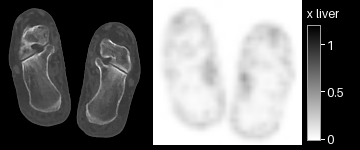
18F-FDG PET/CT, axial slice (bone window); left: CT; right: PET, darker meaning more uptake.
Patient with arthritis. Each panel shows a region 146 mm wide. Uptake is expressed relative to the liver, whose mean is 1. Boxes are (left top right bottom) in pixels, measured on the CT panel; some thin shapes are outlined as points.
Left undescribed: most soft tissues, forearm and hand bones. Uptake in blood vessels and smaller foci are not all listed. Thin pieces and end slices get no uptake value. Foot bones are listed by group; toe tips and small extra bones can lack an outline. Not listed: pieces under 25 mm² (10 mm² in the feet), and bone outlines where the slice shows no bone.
The slice passes through the ankles or feet.
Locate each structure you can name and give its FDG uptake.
Outlined structures:
Left tarsal bones: (86 39 131 124); mean uptake 0.1 times the liver's
Right tarsal bones: (18 24 60 112); mean uptake 0.1 times the liver's